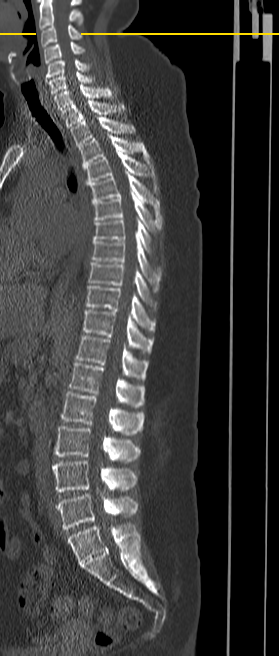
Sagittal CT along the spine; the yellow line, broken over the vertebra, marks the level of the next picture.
The slice is at C3.
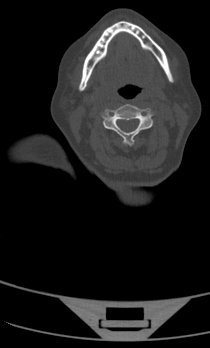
CT, axial slice, bone window.
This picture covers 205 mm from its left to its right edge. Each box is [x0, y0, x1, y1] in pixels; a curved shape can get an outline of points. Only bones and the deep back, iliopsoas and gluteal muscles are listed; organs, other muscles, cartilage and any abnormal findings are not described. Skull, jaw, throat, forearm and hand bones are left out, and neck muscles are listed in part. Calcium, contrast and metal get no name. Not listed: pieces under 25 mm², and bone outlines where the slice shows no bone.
C3 vertebra: [103, 104, 152, 144].